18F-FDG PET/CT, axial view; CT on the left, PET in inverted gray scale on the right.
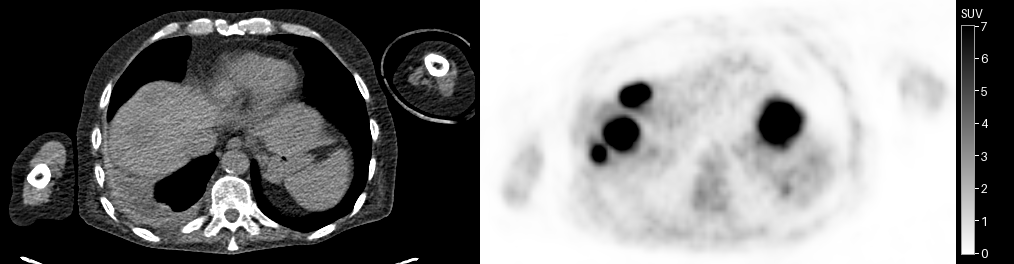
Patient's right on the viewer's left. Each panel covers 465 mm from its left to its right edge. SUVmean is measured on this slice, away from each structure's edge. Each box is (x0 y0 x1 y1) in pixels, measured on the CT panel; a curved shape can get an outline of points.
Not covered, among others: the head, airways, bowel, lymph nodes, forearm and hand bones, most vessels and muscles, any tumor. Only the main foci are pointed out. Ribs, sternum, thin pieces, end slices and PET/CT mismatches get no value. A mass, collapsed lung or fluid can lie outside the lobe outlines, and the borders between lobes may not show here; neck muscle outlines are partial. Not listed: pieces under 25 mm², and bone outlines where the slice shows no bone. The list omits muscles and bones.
Lower chest and upper abdomen.
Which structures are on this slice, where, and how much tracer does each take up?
Structures:
- Liver: (108 80 244 178) and (250 105 320 149); SUVmean about 3.3 away from the foci
- Left lower lobe: outline 324,100 364,103 371,133 368,175 348,213 317,229 299,230 262,212 253,187 252,163 257,171 257,190 264,204 278,216 304,219 337,208 355,181 358,159 355,143 344,126 319,107 318,102; SUVmean about 0.3
- Right lower lobe: (135 154 217 216) and (135 209 147 216) and (156 214 170 217); SUVmean about 0.7
- Right middle lobe: outline 175,37 189,39 183,75 180,78 159,76 147,79 119,102 110,115 111,93 130,63 153,43; SUVmean about 0.2
- Left upper lobe: (275 34 363 102); SUVmean about 0.3
- Spleen: (284 150 349 210); SUVmean about 2.0
- Stomach: (262 130 312 181); SUVmean about 3.0; in or next to it: peak over SUV 7, where the scale ends
- Myocardium: (258 62 297 107)
- Left ventricle: (275 68 291 85)
- Right ventricle: (212 53 275 99); SUVmean about 1.3
- Aorta: (221 150 249 173); SUVmean about 2.1
- Inferior vena cava: (185 130 215 156); SUVmean about 1.2
A focus of increased uptake lies in the liver, at (109 114 160 165); peak over SUV 7, where the scale ends. A focus of increased uptake lies in the liver, at (138 82 172 111); peak over SUV 7, where the scale ends.